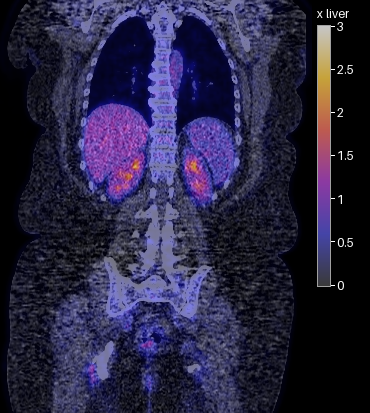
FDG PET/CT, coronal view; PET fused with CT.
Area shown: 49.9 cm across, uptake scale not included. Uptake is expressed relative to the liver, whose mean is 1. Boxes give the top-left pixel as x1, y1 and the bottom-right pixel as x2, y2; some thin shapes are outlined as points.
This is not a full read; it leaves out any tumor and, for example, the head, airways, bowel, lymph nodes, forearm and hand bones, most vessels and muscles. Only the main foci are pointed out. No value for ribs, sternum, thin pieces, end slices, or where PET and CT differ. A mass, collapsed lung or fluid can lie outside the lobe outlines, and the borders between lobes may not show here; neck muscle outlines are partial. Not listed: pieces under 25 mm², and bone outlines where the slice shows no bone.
The plane lies in the back part of the trunk.
Left kidney x1=182 y1=148 x2=211 y2=200: mean uptake 1.2 times the liver's. The right kidney is at x1=107 y1=155 x2=143 y2=200, mean uptake 1.3 times the liver's. Liver, x1=84 y1=105 x2=146 y2=182, here 1.0 times the whole liver's mean. The left lower lobe is at x1=177 y1=54 x2=234 y2=135, mean uptake 0.3 times the liver's. Right lower lobe, x1=87 y1=54 x2=153 y2=126, mean uptake 0.3 times the liver's. Left upper lobe x1=174 y1=19 x2=230 y2=77: mean uptake 0.2 times the liver's. The right upper lobe is at x1=96 y1=19 x2=153 y2=66, mean uptake 0.2 times the liver's. Spleen, x1=186 y1=119 x2=233 y2=184, mean uptake 0.7 times the liver's. Aorta x1=170 y1=53 x2=182 y2=90: mean uptake 0.8 times the liver's. Left deep back muscles x1=166 y1=0 x2=181 y2=11: mean uptake 0.3 times the liver's. Right deep back muscles, x1=141 y1=0 x2=156 y2=12, mean uptake 0.3 times the liver's. The left gluteus maximus is at x1=197 y1=297 x2=237 y2=412, mean uptake 0.2 times the liver's. Right gluteus maximus, x1=53 y1=293 x2=89 y2=412, mean uptake 0.2 times the liver's. The left gluteus medius is at x1=199 y1=272 x2=218 y2=308, mean uptake 0.2 times the liver's. The right gluteus medius is at x1=88 y1=259 x2=107 y2=317, mean uptake 0.2 times the liver's. Left psoas at x1=176 y1=179 x2=179 y2=189 and x1=179 y1=193 x2=181 y2=197. Right psoas at x1=143 y1=179 x2=147 y2=191. The left ilium is at x1=180 y1=265 x2=209 y2=317, mean uptake 0.5 times the liver's. Left ischium: x1=188 y1=363 x2=198 y2=372. The right ilium is at x1=104 y1=256 x2=125 y2=315, mean uptake 0.4 times the liver's. Right hip bone x1=93 y1=341 x2=112 y2=378: mean uptake 0.3 times the liver's. Sacrum, x1=121 y1=264 x2=186 y2=311 and x1=129 y1=259 x2=152 y2=276, mean uptake 0.4 times the liver's. Left scapula outline 230,0 239,0 235,6 234,15 239,30 248,40 249,47 246,52 241,43 232,13 220,6: mean uptake 0.3 times the liver's. Right scapula outline 93,0 108,0 96,7 92,13 89,27 86,33 83,33 81,22 87,21 90,17 93,9: mean uptake 0.3 times the liver's. The vertebrae (parts of 17 levels) are at x1=157 y1=3 x2=165 y2=9 and x1=141 y1=7 x2=146 y2=14 and x1=179 y1=7 x2=182 y2=11 and x1=152 y1=12 x2=174 y2=20 and x1=152 y1=21 x2=173 y2=36 and x1=155 y1=38 x2=170 y2=50 and x1=153 y1=51 x2=168 y2=63 and x1=152 y1=63 x2=168 y2=75 and x1=152 y1=78 x2=171 y2=88 and x1=149 y1=88 x2=174 y2=102 and x1=148 y1=103 x2=174 y2=115 and x1=151 y1=119 x2=175 y2=131 and x1=151 y1=133 x2=175 y2=147 and x1=149 y1=149 x2=174 y2=166 and x1=151 y1=168 x2=173 y2=184 and x1=169 y1=187 x2=172 y2=197 and x1=150 y1=189 x2=154 y2=197 and x1=165 y1=204 x2=178 y2=220 and x1=136 y1=205 x2=157 y2=225 and x1=146 y1=223 x2=159 y2=251 and x1=161 y1=223 x2=173 y2=252 and x1=133 y1=231 x2=137 y2=236 and x1=178 y1=231 x2=182 y2=236 and x1=135 y1=240 x2=154 y2=260 and outline 171,243 171,254 174,256 183,255 183,257 179,260 164,261 162,249 165,253 167,253 169,251, mean uptake 0.6 times the liver's. Right ribs at x1=112 y1=10 x2=135 y2=27 and x1=147 y1=22 x2=152 y2=27 and x1=97 y1=41 x2=104 y2=49 and x1=91 y1=59 x2=95 y2=65 and x1=86 y1=73 x2=91 y2=81 and x1=83 y1=89 x2=88 y2=94 and x1=83 y1=101 x2=87 y2=107 and x1=80 y1=119 x2=84 y2=125 and x1=79 y1=139 x2=82 y2=148 and x1=80 y1=161 x2=84 y2=169 and x1=89 y1=182 x2=91 y2=188 and x1=100 y1=195 x2=104 y2=200. The left ribs are at x1=190 y1=9 x2=210 y2=24 and x1=175 y1=21 x2=180 y2=27 and x1=218 y1=38 x2=224 y2=49 and x1=228 y1=59 x2=232 y2=68 and x1=232 y1=76 x2=236 y2=82 and x1=235 y1=89 x2=238 y2=97 and x1=235 y1=104 x2=239 y2=112 and x1=235 y1=117 x2=239 y2=126 and x1=236 y1=135 x2=240 y2=144 and x1=235 y1=158 x2=238 y2=167 and x1=224 y1=180 x2=229 y2=188 and x1=212 y1=193 x2=217 y2=198.
On PET there is increased uptake at x1=192 y1=163 x2=195 y2=169, in or next to the left kidney (peak uptake 2.3 times the liver's mean). On PET there is increased uptake at x1=127 y1=174 x2=129 y2=178 and x1=133 y1=164 x2=136 y2=167, in or next to the right kidney (highest among them: peak uptake 2.3 times the liver's mean).